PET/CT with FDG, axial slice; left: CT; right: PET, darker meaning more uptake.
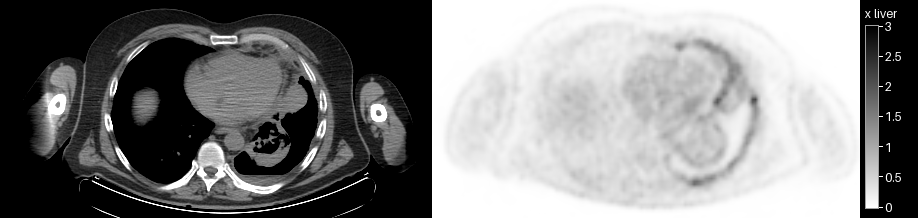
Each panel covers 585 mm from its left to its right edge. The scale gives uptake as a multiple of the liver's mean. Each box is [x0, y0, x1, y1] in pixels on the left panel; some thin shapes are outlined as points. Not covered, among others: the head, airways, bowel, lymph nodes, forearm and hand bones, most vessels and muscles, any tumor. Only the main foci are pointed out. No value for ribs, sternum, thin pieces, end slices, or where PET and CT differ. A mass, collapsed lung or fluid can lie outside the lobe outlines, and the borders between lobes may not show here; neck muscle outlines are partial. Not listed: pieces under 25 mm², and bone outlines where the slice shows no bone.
Lower chest and upper abdomen.
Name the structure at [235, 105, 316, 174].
Left lower lobe, mean uptake 0.3 times the liver's.
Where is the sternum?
At [210, 35, 237, 44].
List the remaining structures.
Vertebrae (parts of two levels): outline 209,144 215,144 221,150 223,158 222,171 224,174 222,176 216,175 219,170 216,166 219,159 215,150 212,147 207,146 and [198, 168, 205, 175] and [202, 176, 217, 189]
Right ribs: [128, 44, 145, 60] and [110, 78, 116, 96] and [105, 114, 112, 131] and [116, 148, 129, 170] and outline 193,162 196,162 197,168 186,183 169,189 158,188 181,179 192,168
Right ventricle: [204, 51, 258, 90]; mean uptake 0.7 times the liver's
Left ribs: [302, 60, 315, 81] and [320, 93, 325, 110] and [317, 121, 325, 138] and [302, 148, 316, 169] and outline 227,165 234,175 246,184 268,187 285,182 268,193 244,189 237,186 225,171
Liver: [134, 89, 156, 119]
Left upper lobe: outline 301,77 310,84 316,104 306,105 308,93 305,87 299,82
Right lower lobe: [111, 89, 213, 183]; mean uptake 0.4 times the liver's
Right deep back muscles: [180, 180, 205, 194]; mean uptake 0.5 times the liver's
Left humerus: [371, 104, 386, 121]; mean uptake 0.4 times the liver's
Right atrium: [184, 67, 218, 115]; mean uptake 0.7 times the liver's
Left deep back muscles: [212, 182, 244, 198]; mean uptake 0.5 times the liver's
Left atrium: [215, 100, 249, 123]; mean uptake 0.7 times the liver's
Aorta: [224, 130, 244, 150]; mean uptake 0.7 times the liver's
Left ventricle: [225, 64, 276, 114]; mean uptake 0.8 times the liver's
Right humerus: [48, 94, 65, 114]; mean uptake 0.3 times the liver's
Myocardium: outline 265,58 273,58 279,63 282,81 270,110 261,117 253,118 250,115 267,102 276,84 277,71 274,65 262,63 240,85 227,90 225,87 245,67; mean uptake 0.7 times the liver's
Right middle lobe: [118, 38, 211, 103]; mean uptake 0.3 times the liver's
Focal uptake in the lower chest or upper abdomen, left of the midline, at [282, 90, 294, 105]: peak uptake 1.9 times the liver's mean. Focal uptake in the lower chest or upper abdomen, left of the midline, next to a left rib, at [260, 180, 269, 185]: peak uptake 1.7 times the liver's mean. Focal uptake in the lower chest or upper abdomen, left of the midline, at [273, 44, 278, 47]: peak uptake 1.5 times the liver's mean.